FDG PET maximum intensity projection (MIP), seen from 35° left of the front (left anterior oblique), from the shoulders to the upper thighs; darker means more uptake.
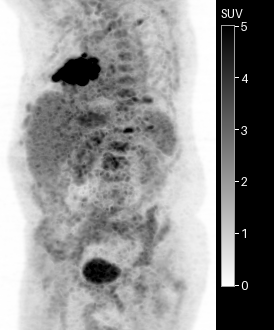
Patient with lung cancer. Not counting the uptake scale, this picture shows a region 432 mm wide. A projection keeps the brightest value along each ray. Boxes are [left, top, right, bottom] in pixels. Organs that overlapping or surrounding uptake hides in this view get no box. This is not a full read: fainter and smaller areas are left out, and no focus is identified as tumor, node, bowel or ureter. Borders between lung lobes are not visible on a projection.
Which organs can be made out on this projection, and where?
Visible uptake, head to foot:
- Right thyroid lobe: [77, 0, 97, 18]; projected value about SUV 2.0
- Liver: [21, 90, 141, 192]; projected value about SUV 2.7
- Spleen: [131, 101, 178, 159]; projected value about SUV 2.4
- Right kidney: [69, 123, 108, 187]; peak above SUV 5, the top of the scale
- Urinary bladder: [81, 257, 122, 288]; peak above SUV 5, the top of the scale
An area of increased uptake lies in the chest, right of the midline, covering [50, 54, 101, 86]; peak above SUV 5, the top of the scale. Focal uptake in the abdomen, right of the midline, at [122, 127, 133, 133]: peak above SUV 5, the top of the scale. A focus of increased uptake lies in the chest, left of the midline, at [103, 22, 111, 34]; peak SUV 4.2 in this picture. Focal uptake in the chest, near the midline, at [107, 63, 116, 74]: peak SUV 3.9 in this picture.